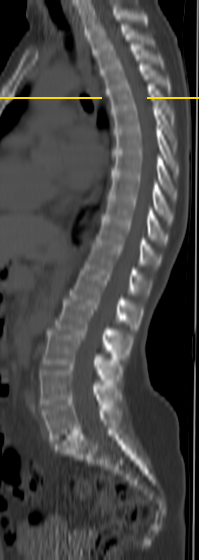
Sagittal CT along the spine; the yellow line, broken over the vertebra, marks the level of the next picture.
The slice is at T5.
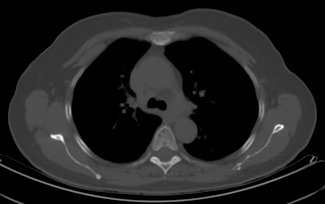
CT, axial slice, bone window.
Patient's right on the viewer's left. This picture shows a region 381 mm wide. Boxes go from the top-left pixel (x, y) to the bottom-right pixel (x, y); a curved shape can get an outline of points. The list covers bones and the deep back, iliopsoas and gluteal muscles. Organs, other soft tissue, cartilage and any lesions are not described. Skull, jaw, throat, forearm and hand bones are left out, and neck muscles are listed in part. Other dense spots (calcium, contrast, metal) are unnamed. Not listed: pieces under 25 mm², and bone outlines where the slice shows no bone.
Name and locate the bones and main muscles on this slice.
Anatomy:
- T5: (153, 126) to (176, 150) and (150, 156) to (180, 172)
- Left rib 3: (244, 67) to (257, 86)
- Left rib 4: (259, 102) to (263, 121)
- Left rib 5: (240, 135) to (254, 153)
- Left rib 6: (179, 152) to (204, 165)
- Right rib 3: (71, 69) to (82, 87)
- Right rib 4: (65, 104) to (71, 121)
- Right rib 5: (76, 136) to (91, 156)
- Right rib 6: (130, 151) to (150, 166)
- Sternum: (150, 31) to (174, 45)
- Left scapula: (233, 124) to (283, 169)
- Right scapula: outline (51, 133) (60, 133) (69, 153) (76, 160) (100, 175) (100, 177) (97, 178) (88, 168) (76, 162) (68, 154) (64, 145) (59, 140) (50, 136)
- Left paraspinal muscles: (170, 163) to (196, 177)
- Right paraspinal muscles: (135, 164) to (161, 178)